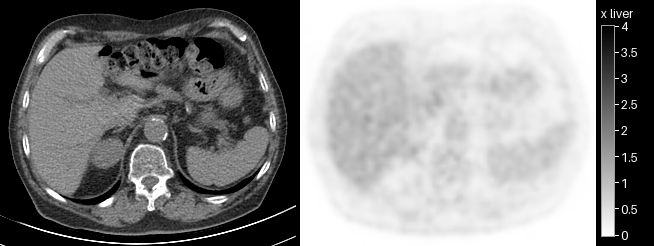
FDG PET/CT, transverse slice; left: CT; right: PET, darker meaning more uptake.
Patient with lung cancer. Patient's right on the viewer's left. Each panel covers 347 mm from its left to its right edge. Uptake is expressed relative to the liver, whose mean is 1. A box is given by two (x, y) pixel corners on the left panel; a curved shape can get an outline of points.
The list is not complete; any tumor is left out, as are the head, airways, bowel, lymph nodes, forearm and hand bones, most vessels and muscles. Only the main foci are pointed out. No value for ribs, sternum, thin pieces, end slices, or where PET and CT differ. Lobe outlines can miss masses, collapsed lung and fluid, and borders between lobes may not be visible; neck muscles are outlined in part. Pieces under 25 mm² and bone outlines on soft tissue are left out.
Lower chest and upper abdomen.
Outlined structures:
- Right adrenal gland: (114, 127)-(123, 132)
- Right kidney: (90, 139)-(122, 167); mean uptake 0.9 times the liver's
- Liver: (29, 45)-(141, 193) and (116, 70)-(151, 89); here 1.0 times the whole liver's mean
- Left lower lobe: (221, 176)-(252, 192) and (183, 177)-(209, 192)
- Right lower lobe: (83, 184)-(118, 203)
- Pancreas: (156, 84)-(182, 101)
- Spleen: (187, 126)-(268, 185); mean uptake 0.8 times the liver's
- Stomach: (204, 71)-(242, 107) and (201, 107)-(216, 124) and (185, 84)-(196, 96) and (156, 74)-(162, 78); mean uptake 0.7 times the liver's
- Aorta: (144, 118)-(168, 142); mean uptake 0.8 times the liver's
- Inferior vena cava: (106, 113)-(134, 126)
- Portal and splenic vein: (217, 135)-(228, 146) and (103, 93)-(116, 100)
- Left deep back muscles: (157, 193)-(207, 219); mean uptake 0.5 times the liver's
- Right deep back muscles: (98, 196)-(145, 222); mean uptake 0.5 times the liver's
- Vertebrae (parts of two levels): (129, 145)-(171, 198) and (140, 190)-(162, 210); mean uptake 0.8 times the liver's
- Right ribs: (38, 51)-(42, 61) and (23, 91)-(28, 107) and (23, 135)-(28, 155) and (46, 188)-(64, 201) and (99, 198)-(113, 206)
- Left ribs: (260, 74)-(267, 90) and (270, 112)-(275, 129) and (257, 161)-(269, 177) and (206, 197)-(226, 203)